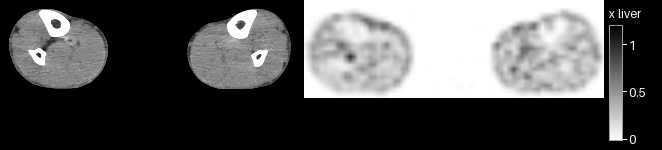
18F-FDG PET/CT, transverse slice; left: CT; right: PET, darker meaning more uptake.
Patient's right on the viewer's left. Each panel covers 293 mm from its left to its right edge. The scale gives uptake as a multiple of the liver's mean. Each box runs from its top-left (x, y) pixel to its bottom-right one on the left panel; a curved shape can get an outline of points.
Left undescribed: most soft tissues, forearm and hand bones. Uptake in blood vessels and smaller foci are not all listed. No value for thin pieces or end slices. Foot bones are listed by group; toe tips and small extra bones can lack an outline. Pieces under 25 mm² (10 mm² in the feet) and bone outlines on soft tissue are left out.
The slice passes through the lower legs.
The left fibula is at (251, 50) to (267, 66). The right fibula is at (29, 48) to (45, 65). Left tibia, (227, 10) to (256, 39), mean uptake 0.2 times the liver's. The right tibia is at (39, 10) to (69, 36), mean uptake 0.3 times the liver's.